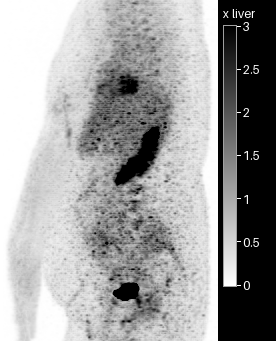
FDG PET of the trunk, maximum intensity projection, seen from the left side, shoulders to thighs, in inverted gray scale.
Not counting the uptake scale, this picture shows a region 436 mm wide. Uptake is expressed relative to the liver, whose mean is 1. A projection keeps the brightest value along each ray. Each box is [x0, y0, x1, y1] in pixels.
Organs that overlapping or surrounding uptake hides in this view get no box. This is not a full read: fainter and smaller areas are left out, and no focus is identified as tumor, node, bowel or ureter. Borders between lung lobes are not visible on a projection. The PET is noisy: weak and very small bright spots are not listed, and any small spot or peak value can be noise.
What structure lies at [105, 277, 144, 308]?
Bladder, peak above the display maximum of 3 x liver.
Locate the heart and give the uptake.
At [87, 50, 145, 109]; peak above the display maximum of 3 x liver.
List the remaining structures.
Kidney region: [107, 121, 165, 192]; peak above the display maximum of 3 x liver
Liver: [76, 69, 172, 178]; around 1.7 on the scale as projected